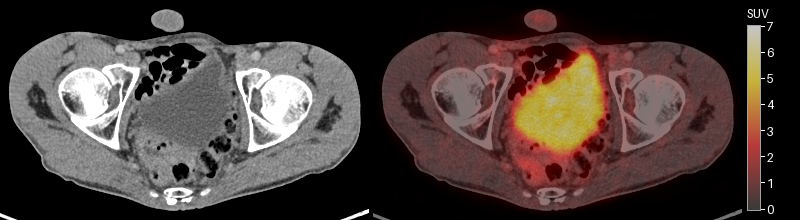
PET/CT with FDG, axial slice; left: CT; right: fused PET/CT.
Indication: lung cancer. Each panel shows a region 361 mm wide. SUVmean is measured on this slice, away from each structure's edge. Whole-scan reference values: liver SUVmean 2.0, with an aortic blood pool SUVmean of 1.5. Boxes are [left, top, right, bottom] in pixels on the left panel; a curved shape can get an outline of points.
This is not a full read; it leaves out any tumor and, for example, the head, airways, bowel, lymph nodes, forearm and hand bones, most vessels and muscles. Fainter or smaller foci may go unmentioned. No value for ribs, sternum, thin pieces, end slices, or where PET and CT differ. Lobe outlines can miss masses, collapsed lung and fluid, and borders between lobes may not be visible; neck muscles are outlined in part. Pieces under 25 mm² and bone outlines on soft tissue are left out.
Pelvis.
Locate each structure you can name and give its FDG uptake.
Left external iliac or femoral artery: [252, 51, 260, 60]. Right external iliac or femoral artery at [116, 45, 124, 52]. Left external iliac or femoral vein at [236, 54, 251, 69]. Right external iliac or femoral vein: [124, 50, 138, 64]. Left gluteus maximus, outline 350,131 352,136 348,146 329,160 227,195 216,193 224,179 265,157 328,141, mean SUV 0.5. Right gluteus maximus outline 31,125 69,134 111,157 140,179 147,197 138,197 129,190 91,180 59,166 33,138: mean SUV 0.6. The left gluteus medius is at [315, 68, 355, 138], mean SUV 0.6. Right gluteus medius [10, 51, 46, 123]: mean SUV 0.5. Left gluteus minimus, [302, 68, 329, 132], mean SUV 0.6. Right gluteus minimus, outline 51,65 54,65 50,81 55,100 69,123 59,120 51,112 39,86 39,79, mean SUV 0.6. The left iliopsoas muscle is at [259, 47, 295, 70], mean SUV 0.6. The right iliopsoas muscle is at [78, 36, 115, 61], mean SUV 0.7. Left pelvic bone around the acetabulum [236, 68, 297, 150]: mean SUV 0.7. The right pelvic bone around the acetabulum is at [73, 64, 140, 149], mean SUV 0.7. Sacrum [164, 188, 192, 204] and [201, 190, 207, 195]: mean SUV 0.6. Left femur [260, 74, 312, 126]: mean SUV 0.4. Right femur [58, 67, 111, 119]: mean SUV 0.4.
Further areas of uptake in the abdomen or pelvis: [143, 54, 228, 149]; SUV up to 6.4 here.